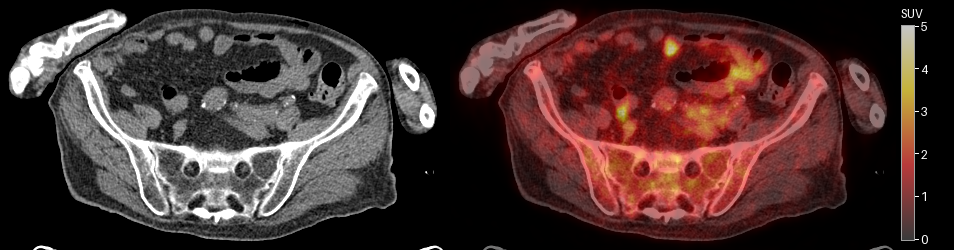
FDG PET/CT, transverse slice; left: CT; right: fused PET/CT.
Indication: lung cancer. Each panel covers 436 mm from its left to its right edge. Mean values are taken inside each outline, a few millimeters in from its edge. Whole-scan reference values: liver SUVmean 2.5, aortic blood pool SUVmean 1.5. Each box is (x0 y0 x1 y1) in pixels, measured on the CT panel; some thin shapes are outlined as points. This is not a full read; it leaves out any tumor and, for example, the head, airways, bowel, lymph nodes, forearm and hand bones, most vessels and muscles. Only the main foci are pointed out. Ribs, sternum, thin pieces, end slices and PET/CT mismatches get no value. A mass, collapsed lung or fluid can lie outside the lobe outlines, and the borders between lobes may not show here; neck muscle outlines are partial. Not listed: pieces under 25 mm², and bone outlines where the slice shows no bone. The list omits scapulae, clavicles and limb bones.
The slice passes through the pelvis.
The left iliac artery is at (239 107 277 121) and (284 95 295 104). Right iliac artery, (201 90 224 109), SUVmean about 1.8, below the liver. The left iliac vein is at (232 116 269 138), SUVmean about 2.4, similar to the liver. Right iliac vein: (173 119 186 134). Right deep back muscles: (181 215 195 220). Left gluteus maximus (276 173 357 220): SUVmean about 0.6. Right gluteus maximus (95 170 144 211): SUVmean about 0.5. Left gluteus medius, outline 376,108 383,110 386,126 380,146 371,158 351,166 329,167 299,181 302,168 308,162 325,148 354,133, SUVmean about 0.9. Right gluteus medius outline 65,99 99,135 123,153 134,172 132,180 119,177 82,149 62,115 61,104: SUVmean about 1.0. The left gluteus minimus is at (321 107 371 147). Right gluteus minimus: outline 75,85 80,87 86,106 103,131 82,114 73,97. Left iliopsoas (273 104 343 140): SUVmean about 1.1. Right iliopsoas, (102 92 160 137), SUVmean about 1.2. Left hip bone, outline 361,73 368,73 377,87 369,93 354,123 313,147 286,200 272,214 262,215 259,212 262,202 275,184 273,179 285,154 284,144 304,141 331,127 344,111, SUVmean about 1.6. Right hip bone, outline 82,61 89,62 110,118 128,135 149,142 147,149 154,156 158,184 166,202 163,204 164,214 156,214 145,203 127,148 102,126 91,111 84,84 75,74 76,65, SUVmean about 1.8. The sacrum is at (150 142 284 221), SUVmean about 2.1.